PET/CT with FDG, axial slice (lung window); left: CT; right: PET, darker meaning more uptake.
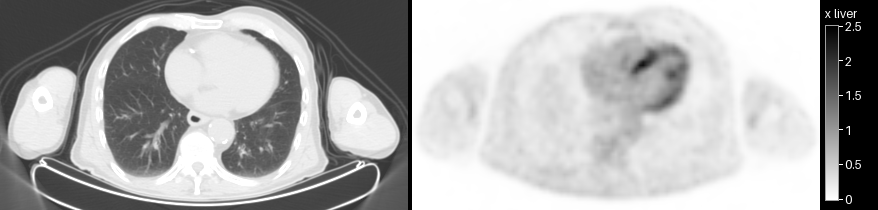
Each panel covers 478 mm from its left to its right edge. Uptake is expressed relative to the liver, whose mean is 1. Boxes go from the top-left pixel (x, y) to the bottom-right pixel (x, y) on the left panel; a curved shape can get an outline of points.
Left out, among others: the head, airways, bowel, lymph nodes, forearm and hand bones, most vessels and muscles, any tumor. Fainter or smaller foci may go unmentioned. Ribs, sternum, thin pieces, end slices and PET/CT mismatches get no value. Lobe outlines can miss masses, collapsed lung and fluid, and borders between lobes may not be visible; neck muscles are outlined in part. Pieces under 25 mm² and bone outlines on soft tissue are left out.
The slice passes through the chest.
Anatomy and uptake:
Left lower lobe: (221, 100) to (300, 177); mean uptake 0.3 times the liver's
Right lower lobe: (103, 82) to (189, 177); mean uptake 0.3 times the liver's
Right middle lobe: (104, 26) to (186, 94); mean uptake 0.2 times the liver's
Left upper lobe: outline (242, 30) (261, 33) (291, 56) (298, 69) (300, 100) (283, 99) (267, 104) (278, 85) (278, 63) (263, 44); mean uptake 0.2 times the liver's
Myocardium: outline (246, 47) (260, 47) (271, 55) (275, 78) (264, 102) (255, 109) (241, 112) (235, 107) (254, 101) (266, 84) (266, 61) (257, 53) (249, 53) (230, 68) (217, 69) (217, 66); peak uptake 2.3 times the liver's mean
Left atrium: (196, 86) to (233, 111); mean uptake 0.7 times the liver's
Right atrium: (163, 48) to (204, 95); mean uptake 0.7 times the liver's
Left ventricle: (213, 54) to (267, 105); mean uptake 0.9 times the liver's
Right ventricle: (196, 34) to (246, 68); mean uptake 0.8 times the liver's
Aorta: (208, 118) to (234, 142); mean uptake 0.7 times the liver's
Left deep back muscles: (201, 178) to (236, 193); mean uptake 0.4 times the liver's
Right deep back muscles: (163, 178) to (193, 192); mean uptake 0.4 times the liver's
Left humerus: (347, 102) to (365, 123); mean uptake 0.2 times the liver's
Right humerus: (33, 87) to (52, 110); mean uptake 0.2 times the liver's
Sternum: (190, 18) to (223, 27)
Vertebrae (parts of two levels): (181, 133) to (212, 174) and (195, 178) to (200, 193)
Right ribs: (121, 26) to (138, 42) and (99, 62) to (107, 78) and (96, 89) to (101, 100) and (96, 109) to (102, 122) and (100, 131) to (105, 147) and outline (180, 157) (183, 160) (182, 167) (173, 177) (158, 183) (158, 180) (176, 165) and (111, 164) to (127, 181)
Left ribs: (267, 31) to (275, 39) and (295, 57) to (304, 74) and (303, 89) to (307, 103) and (300, 112) to (306, 125) and (294, 134) to (300, 148) and outline (213, 158) (225, 172) (255, 183) (253, 185) (243, 185) (220, 176) (211, 165) and (275, 161) to (290, 178)